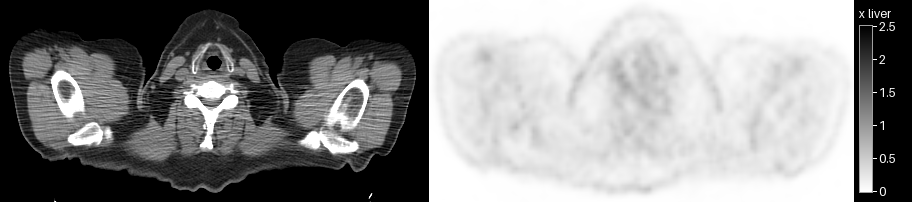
18F-FDG PET/CT, axial slice; left: CT; right: PET, darker meaning more uptake.
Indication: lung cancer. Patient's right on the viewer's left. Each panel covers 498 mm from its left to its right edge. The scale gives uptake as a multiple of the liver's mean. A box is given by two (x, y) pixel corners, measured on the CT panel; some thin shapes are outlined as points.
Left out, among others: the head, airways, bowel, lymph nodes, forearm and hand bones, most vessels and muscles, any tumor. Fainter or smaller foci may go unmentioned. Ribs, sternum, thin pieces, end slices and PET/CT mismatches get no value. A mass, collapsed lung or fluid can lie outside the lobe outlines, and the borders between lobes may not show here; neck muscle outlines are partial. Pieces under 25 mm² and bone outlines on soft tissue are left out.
The slice passes through the middle of the neck.
[{"structure": "left paraspinal muscles (part)", "location": "(216, 120)-(237, 145)", "uptake": "about 0.4 x liver"}, {"structure": "right paraspinal muscles (part)", "location": "(179, 120)-(198, 144)", "uptake": "about 0.4 x liver"}, {"structure": "left clavicle", "location": "(304, 132)-(320, 147)"}, {"structure": "left humerus", "location": "(326, 79)-(368, 128)", "uptake": "about 0.3 x liver"}, {"structure": "right humerus", "location": "(52, 71)-(84, 116)", "uptake": "about 0.4 x liver"}, {"structure": "left scapula", "location": "(320, 126)-(357, 152)", "uptake": "about 0.3 x liver"}, {"structure": "right scapula", "location": "(69, 122)-(102, 144)", "uptake": "about 0.4 x liver"}, {"structure": "cervical vertebrae (parts of three levels)", "location": "(185, 81)-(236, 97) and outline (187, 95) (197, 98) (209, 111) (229, 96) (235, 96) (237, 101) (233, 107) (224, 107) (217, 113) (211, 133) (208, 134) (203, 112) (197, 106) (189, 107) (185, 103) and (201, 135)-(211, 148)", "uptake": "about 0.5 x liver"}]